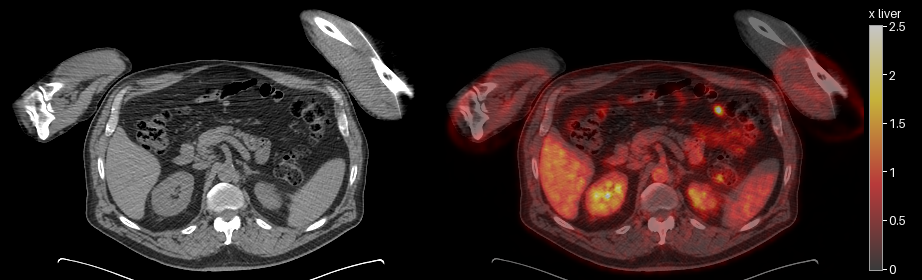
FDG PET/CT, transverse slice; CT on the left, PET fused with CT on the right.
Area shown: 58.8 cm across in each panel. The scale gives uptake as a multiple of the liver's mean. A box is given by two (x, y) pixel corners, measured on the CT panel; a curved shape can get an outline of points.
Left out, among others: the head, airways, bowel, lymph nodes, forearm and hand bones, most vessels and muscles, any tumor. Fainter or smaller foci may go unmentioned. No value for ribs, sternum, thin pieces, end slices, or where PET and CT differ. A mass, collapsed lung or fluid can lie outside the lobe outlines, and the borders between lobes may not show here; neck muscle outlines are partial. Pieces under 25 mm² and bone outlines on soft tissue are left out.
Abdomen.
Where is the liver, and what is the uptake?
At (105, 126)-(160, 218); mean uptake on this slice 1.0 times the whole liver's mean.
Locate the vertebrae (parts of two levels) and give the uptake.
At (208, 183)-(225, 196) and (215, 217)-(219, 230) and (218, 218)-(237, 244); mean uptake 0.4 times the liver's.
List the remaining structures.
Spleen: (287, 158)-(345, 226); mean uptake 0.7 times the liver's
Right humerus: (25, 91)-(53, 138); mean uptake 0.3 times the liver's
Inferior vena cava: (193, 161)-(209, 169)
Left ribs: (340, 122)-(348, 135) and (351, 167)-(355, 183) and (306, 220)-(325, 231) and (256, 220)-(270, 228)
Left adrenal gland: (242, 163)-(258, 176)
Right deep back muscles: (163, 228)-(223, 256); mean uptake 0.3 times the liver's
Portal and splenic vein: outline (224, 136) (236, 139) (247, 151) (249, 158) (245, 159) (242, 157) (233, 145) (223, 139) (217, 142) (219, 138); mean uptake 0.3 times the liver's
Left kidney: (254, 182)-(279, 209); mean uptake 1.2 times the liver's
Aorta: (217, 163)-(235, 181); mean uptake 0.9 times the liver's
Pancreas: (196, 126)-(232, 155) and (234, 129)-(256, 149); mean uptake 0.5 times the liver's
Left deep back muscles: (234, 224)-(288, 254); mean uptake 0.3 times the liver's
Right kidney: (151, 172)-(193, 215); mean uptake 1.3 times the liver's
Right ribs: (106, 124)-(113, 135) and (98, 159)-(103, 178) and (121, 217)-(139, 228) and (183, 226)-(195, 233)
Increased uptake in or close to the right kidney lies at (161, 193)-(163, 197) and (170, 193)-(175, 198); brightest of these: peak over 2.5 x liver, where the scale ends.